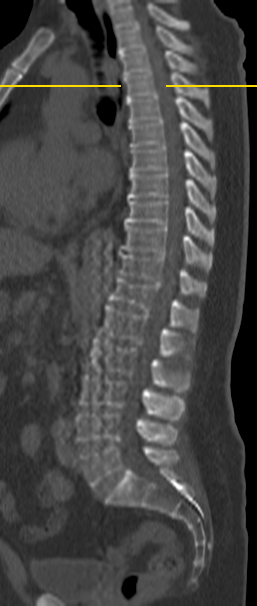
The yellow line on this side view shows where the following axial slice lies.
Level: T4.
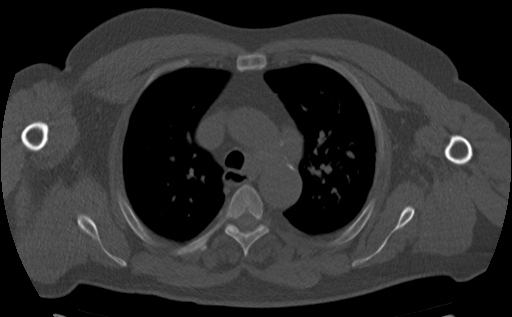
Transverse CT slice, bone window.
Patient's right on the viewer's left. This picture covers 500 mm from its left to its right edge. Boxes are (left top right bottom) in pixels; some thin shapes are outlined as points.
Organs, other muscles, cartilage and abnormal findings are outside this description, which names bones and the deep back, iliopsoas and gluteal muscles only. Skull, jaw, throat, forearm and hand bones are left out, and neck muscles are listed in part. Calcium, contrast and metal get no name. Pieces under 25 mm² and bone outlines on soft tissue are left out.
The T4 vertebra is at (228 185 262 220) and outline 261,225 265,225 268,232 258,237 245,254 240,242 224,231 226,227 231,227 237,228 241,233 248,233. Left 3rd rib at outline 312,56 333,62 350,73 367,93 379,121 382,149 378,146 378,132 372,124 366,102 354,84 339,70. Left 4th rib at outline 372,202 370,215 359,231 350,240 332,244 331,242 339,238. The right 3rd rib is at (140 61 187 92). The right 4th rib is at outline 120,198 128,205 153,243 143,240 132,229 124,217. The right 5th rib is at outline 223,213 227,218 208,237 205,248 196,248 178,254 178,250 213,229 220,221. Sternum at (236 53 266 70). Left humerus: (444 135 472 164). The right humerus is at (21 121 48 150). Left scapula: outline 408,205 414,210 411,219 394,231 378,252 354,265 354,261 367,257 378,249 397,224 403,209. The right scapula is at outline 80,214 86,214 92,219 103,247 122,259 124,265 111,258 97,241 81,230 78,224. Left deep back muscles at (252 238 291 266). The right deep back muscles are at (204 239 239 269).